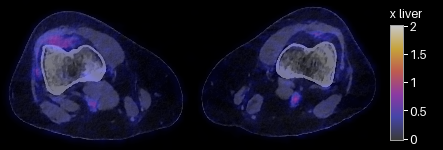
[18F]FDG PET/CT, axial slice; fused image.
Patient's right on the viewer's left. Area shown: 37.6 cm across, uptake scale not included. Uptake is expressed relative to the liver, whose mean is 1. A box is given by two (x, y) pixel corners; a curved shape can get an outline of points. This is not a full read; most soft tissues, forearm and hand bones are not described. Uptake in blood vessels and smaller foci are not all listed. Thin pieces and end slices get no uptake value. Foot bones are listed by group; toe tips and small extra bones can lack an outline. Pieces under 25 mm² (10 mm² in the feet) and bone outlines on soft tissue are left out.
At or near the knees.
| Structure | Location | Uptake |
|---|---|---|
| left femur | (276, 40)-(336, 86) | mean uptake 0.1 times the liver's |
| right femur | (41, 43)-(106, 95) | mean uptake 0.1 times the liver's |